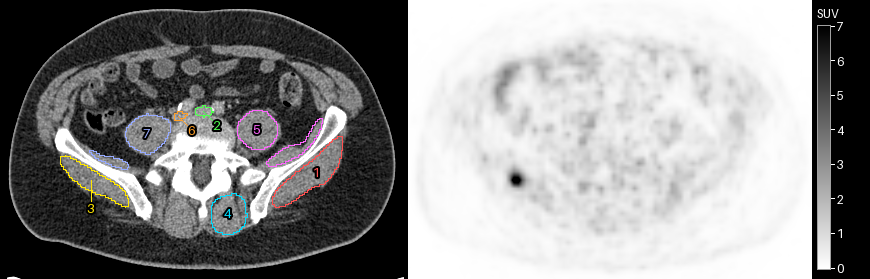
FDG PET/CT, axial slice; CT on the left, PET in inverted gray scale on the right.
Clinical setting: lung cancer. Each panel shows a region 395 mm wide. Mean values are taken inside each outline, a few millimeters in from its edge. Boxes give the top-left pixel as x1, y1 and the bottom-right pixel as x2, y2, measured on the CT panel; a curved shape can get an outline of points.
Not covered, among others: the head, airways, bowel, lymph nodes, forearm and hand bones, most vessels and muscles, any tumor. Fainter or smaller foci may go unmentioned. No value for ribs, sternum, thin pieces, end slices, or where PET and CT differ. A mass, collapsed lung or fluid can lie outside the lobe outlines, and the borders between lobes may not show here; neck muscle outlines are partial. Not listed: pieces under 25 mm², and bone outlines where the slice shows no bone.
Pelvis.
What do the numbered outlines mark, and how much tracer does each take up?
1: left gluteus medius, mean SUV 0.7
2: left common iliac vein
3: right gluteus medius, mean SUV 0.7 outside the focus
4: left paraspinal muscles, mean SUV 0.8
5: left psoas and iliacus, mean SUV 1.0
6: right common iliac vein
7: right psoas and iliacus, mean SUV 0.8
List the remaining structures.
Left common iliac artery: x1=212 y1=101 x2=224 y2=114
Right iliac artery: x1=177 y1=99 x2=193 y2=112
Right paraspinal muscles: x1=155 y1=188 x2=196 y2=234; mean SUV 0.9
Left iliac bone: outline 332,104 344,110 343,128 328,145 278,183 269,198 265,217 253,223 250,204 262,183 273,169 294,163 312,148; mean SUV 1.3
Right iliac bone: outline 60,127 68,130 69,136 89,157 136,178 151,206 148,219 137,214 130,196 116,180 57,148 55,135; mean SUV 1.0
Sacrum: x1=241 y1=169 x2=265 y2=185 and x1=146 y1=170 x2=162 y2=185 and x1=199 y1=208 x2=206 y2=216
Vertebra: outline 180,134 228,141 226,151 245,158 248,165 234,169 226,166 220,170 226,191 216,192 205,200 190,197 176,189 186,177 180,166 167,168 155,163 173,148; mean SUV 1.2
Focal uptake at the edge of the right gluteus medius, at x1=102 y1=173 x2=114 y2=185: peak above the display maximum of SUV 7.